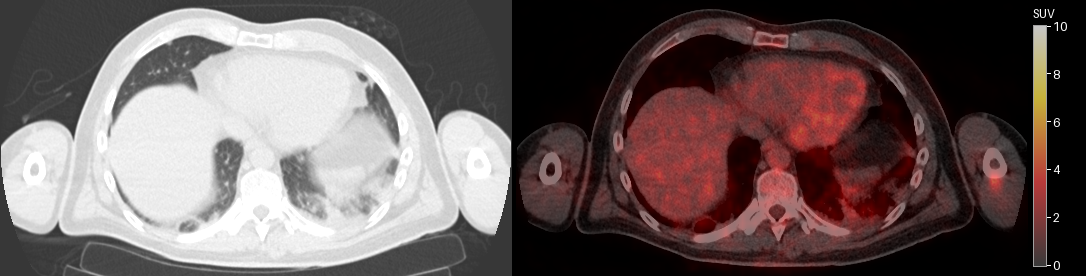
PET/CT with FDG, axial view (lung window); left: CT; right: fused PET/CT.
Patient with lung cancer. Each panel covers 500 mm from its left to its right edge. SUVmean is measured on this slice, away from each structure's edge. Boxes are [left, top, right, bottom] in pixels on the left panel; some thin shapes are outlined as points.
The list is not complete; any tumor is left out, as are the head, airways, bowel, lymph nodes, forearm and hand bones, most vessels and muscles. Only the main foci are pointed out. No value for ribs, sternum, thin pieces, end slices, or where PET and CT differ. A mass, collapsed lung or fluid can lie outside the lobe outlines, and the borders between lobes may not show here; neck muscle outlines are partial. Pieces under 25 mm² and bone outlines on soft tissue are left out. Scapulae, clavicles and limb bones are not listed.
Level of the lung bases and upper abdomen.
Anatomy and uptake:
Liver: [109, 89, 216, 217]; SUVmean about 2.2
Left lower lobe: [280, 149, 327, 219] and outline 389,158 397,160 391,182 382,187 382,178 375,176 361,186 363,191 376,194 373,197 377,205 371,206 368,216 361,213 344,215 337,206 344,198 346,203 350,198 354,199 357,187 370,174 369,170 and [392, 138, 399, 145]; SUVmean about 1.4, below the liver
Right lower lobe: outline 224,138 240,143 243,154 237,169 233,200 220,216 215,212 208,222 193,231 177,231 149,225 124,202 117,183 134,208 152,220 168,223 186,215 196,220 192,213 210,200 213,190 212,149; SUVmean about 1.0, below the liver
Right middle lobe: outline 186,35 203,36 231,48 209,55 191,70 196,91 180,85 143,89 125,104 112,123 112,107 118,90 137,61 161,44; SUVmean about 0.5, well below the liver
Left upper lobe: [354, 72, 399, 140]
Spleen: [329, 167, 359, 179]
Myocardium: [272, 67, 351, 146]; SUVmean about 2.9, above the liver
Right atrium: [220, 89, 256, 117]
Left ventricle: [304, 73, 345, 122]; SUVmean about 2.1, similar to the liver
Right ventricle: [231, 56, 323, 114]; SUVmean about 1.8, below the liver
Aorta: [251, 147, 274, 168]; SUVmean about 2.3, similar to the liver
Inferior vena cava: [223, 117, 251, 139]; SUVmean about 1.4, below the liver
Left deep back muscles: [268, 226, 316, 253]; SUVmean about 1.0
Right deep back muscles: [212, 227, 257, 249]; SUVmean about 0.7
Sternum: [238, 32, 272, 47]
Vertebrae (parts of two levels): [231, 169, 280, 233] and [286, 223, 291, 233] and [255, 224, 268, 239]; SUVmean about 2.4
Right ribs: [135, 33, 166, 57] and [104, 90, 116, 114] and [98, 132, 106, 151] and [104, 172, 114, 191] and outline 238,199 241,209 226,228 218,229 197,240 178,239 217,223 and [124, 212, 143, 231]
Left ribs: [366, 67, 390, 94] and [398, 115, 407, 134] and [401, 149, 411, 165] and [394, 170, 405, 188] and outline 283,198 304,219 323,229 331,230 330,233 319,235 296,227 281,207 and [365, 204, 388, 228]